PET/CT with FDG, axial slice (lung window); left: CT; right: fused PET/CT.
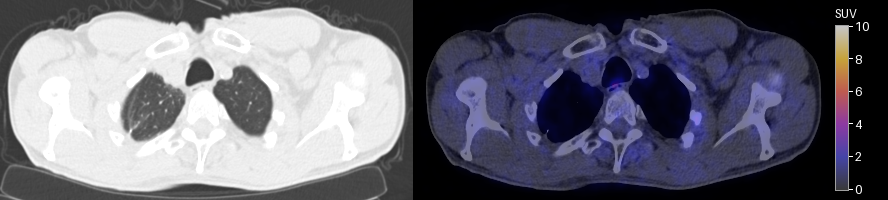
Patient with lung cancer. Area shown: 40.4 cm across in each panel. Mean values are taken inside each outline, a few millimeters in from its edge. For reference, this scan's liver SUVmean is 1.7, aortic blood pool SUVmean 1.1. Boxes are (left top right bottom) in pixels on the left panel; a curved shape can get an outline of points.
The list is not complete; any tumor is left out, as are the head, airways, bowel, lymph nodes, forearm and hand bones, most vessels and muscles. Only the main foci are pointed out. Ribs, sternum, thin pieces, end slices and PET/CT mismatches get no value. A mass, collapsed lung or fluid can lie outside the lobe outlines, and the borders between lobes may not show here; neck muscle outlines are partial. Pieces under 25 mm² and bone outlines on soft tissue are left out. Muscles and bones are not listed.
Level of the thoracic inlet.
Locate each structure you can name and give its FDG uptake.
Outlined structures:
Left upper lobe: (213 65 272 135); SUVmean 0.4, well below the liver
Right upper lobe: (120 73 184 141); SUVmean 0.5, well below the liver
Right thyroid lobe: (183 53 189 58)
There is a focus of increased uptake in the chest, near the midline (peak SUV 3.0 in this picture), at (195 83 200 87).